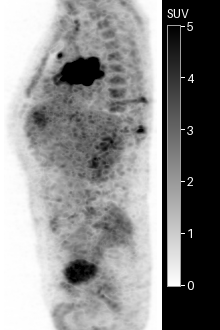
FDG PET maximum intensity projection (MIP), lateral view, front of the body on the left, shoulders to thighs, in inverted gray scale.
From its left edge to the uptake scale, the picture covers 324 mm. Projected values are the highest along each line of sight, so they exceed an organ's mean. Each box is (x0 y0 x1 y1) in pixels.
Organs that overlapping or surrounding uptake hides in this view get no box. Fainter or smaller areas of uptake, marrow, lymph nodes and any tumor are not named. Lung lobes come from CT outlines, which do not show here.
Visible uptake, head to foot:
- Liver: (22 90 123 192); projected value about SUV 2.7
- Urinary bladder: (62 257 99 288); peak above SUV 5, the top of the scale
- Kidney region: (85 123 124 187); peak SUV 4.9 in this picture
An area of increased uptake lies at the level of the chest, covering (54 54 105 86); peak above SUV 5, the top of the scale. A focus of increased uptake lies at the level of the abdomen, at (135 128 143 133); peak above SUV 5, the top of the scale. There is a focus of increased uptake at the level of the chest (peak SUV 3.9 in this picture), at (72 22 79 34).